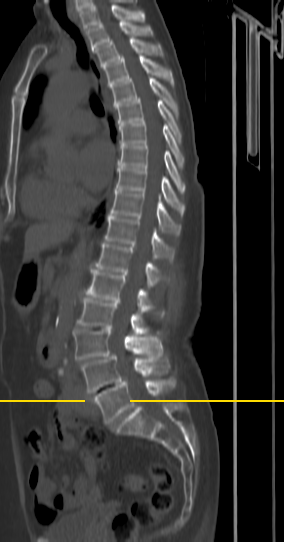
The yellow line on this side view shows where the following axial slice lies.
The slice is at L5.
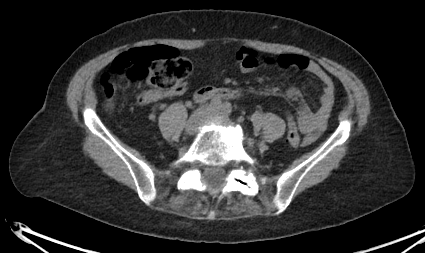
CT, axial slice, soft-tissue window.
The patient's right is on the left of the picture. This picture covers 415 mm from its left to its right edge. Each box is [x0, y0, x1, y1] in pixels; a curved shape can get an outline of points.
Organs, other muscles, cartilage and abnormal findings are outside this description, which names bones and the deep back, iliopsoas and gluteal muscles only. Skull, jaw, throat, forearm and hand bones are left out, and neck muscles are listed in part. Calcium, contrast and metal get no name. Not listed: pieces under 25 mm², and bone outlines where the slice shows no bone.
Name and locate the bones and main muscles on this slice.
The L5 vertebra is at [174, 126, 254, 166] and [227, 180, 249, 193] and [184, 176, 204, 189]. Left iliac bone at outline 344,120 349,123 346,139 302,177 287,206 279,211 275,197 281,176 315,154. The right iliac bone is at outline 86,108 93,111 121,147 151,171 154,196 148,203 140,198 126,164 86,124. The left paraspinal muscles are at [221, 196, 270, 219]. The right paraspinal muscles are at [161, 186, 208, 218]. Left gluteus medius: outline 338,147 346,150 340,164 319,183 300,190 300,184 309,172. Right gluteus medius at outline 85,132 100,140 123,163 131,179 130,186 109,174 89,154 83,145. Left psoas muscle: [252, 114, 283, 142]. Left iliopsoas muscle: [295, 155, 305, 162]. The right psoas muscle is at [159, 105, 186, 140].